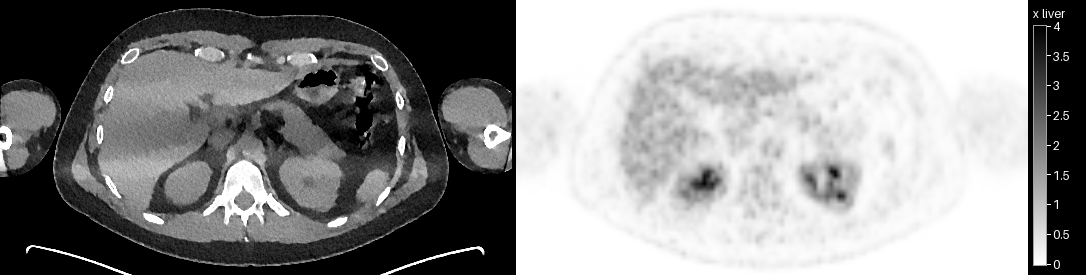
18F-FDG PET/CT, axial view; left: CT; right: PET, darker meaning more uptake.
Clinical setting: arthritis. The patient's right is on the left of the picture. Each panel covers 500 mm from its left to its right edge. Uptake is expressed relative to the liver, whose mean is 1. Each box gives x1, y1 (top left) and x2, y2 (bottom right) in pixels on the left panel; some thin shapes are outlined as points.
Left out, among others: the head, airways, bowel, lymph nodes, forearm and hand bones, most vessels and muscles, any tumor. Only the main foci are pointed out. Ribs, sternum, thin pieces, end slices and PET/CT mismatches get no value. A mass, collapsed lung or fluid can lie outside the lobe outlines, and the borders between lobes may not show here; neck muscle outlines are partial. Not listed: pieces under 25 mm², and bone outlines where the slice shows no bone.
The slice passes through the abdomen.
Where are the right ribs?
At x1=121 y1=48 x2=139 y2=63 and x1=104 y1=87 x2=113 y2=101 and x1=97 y1=125 x2=102 y2=143 and x1=106 y1=176 x2=119 y2=197 and x1=203 y1=197 x2=221 y2=215 and x1=143 y1=213 x2=162 y2=223.
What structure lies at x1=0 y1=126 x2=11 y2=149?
Right humerus.
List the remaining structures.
Right kidney: x1=163 y1=161 x2=211 y2=203; mean uptake 2.2 times the liver's
Vertebra: x1=222 y1=161 x2=264 y2=226; mean uptake 0.8 times the liver's
Liver: x1=101 y1=49 x2=295 y2=209; here 1.0 times the whole liver's mean
Right deep back muscles: x1=172 y1=215 x2=240 y2=238; mean uptake 0.2 times the liver's
Aorta: x1=242 y1=138 x2=263 y2=159; mean uptake 0.9 times the liver's
Left ribs: x1=371 y1=55 x2=387 y2=69 and x1=395 y1=92 x2=402 y2=107 and x1=398 y1=136 x2=404 y2=154 and x1=377 y1=187 x2=390 y2=204 and x1=266 y1=195 x2=289 y2=215 and x1=328 y1=218 x2=347 y2=226
Left kidney: x1=279 y1=157 x2=343 y2=209; mean uptake 1.7 times the liver's
Spleen: x1=358 y1=170 x2=387 y2=200
Left deep back muscles: x1=249 y1=215 x2=317 y2=241; mean uptake 0.2 times the liver's
Left humerus: x1=484 y1=124 x2=510 y2=148; mean uptake 0.2 times the liver's
Stomach: x1=295 y1=68 x2=338 y2=103; mean uptake 0.2 times the liver's
Portal and splenic vein: x1=213 y1=112 x2=237 y2=123 and x1=279 y1=126 x2=287 y2=139
Inferior vena cava: x1=209 y1=128 x2=232 y2=148; mean uptake 0.8 times the liver's
Pancreas: outline 278,100 300,107 311,122 343,150 344,156 340,159 321,157 288,140 282,115 265,106; mean uptake 0.7 times the liver's
Increased uptake in or close to the left kidney lies at x1=289 y1=173 x2=299 y2=190 and x1=308 y1=165 x2=330 y2=200; highest among them: peak uptake 3.9 times the liver's mean. Increased uptake in or close to the right kidney lies at x1=167 y1=191 x2=172 y2=196 and x1=173 y1=168 x2=204 y2=192; highest among them: peak over 4 x liver, where the scale ends.